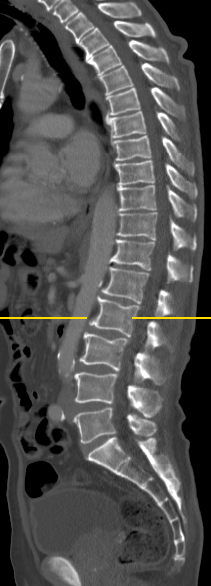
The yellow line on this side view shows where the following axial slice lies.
The slice is at L2.
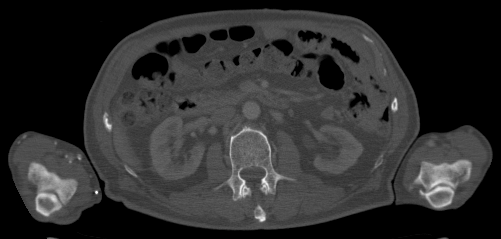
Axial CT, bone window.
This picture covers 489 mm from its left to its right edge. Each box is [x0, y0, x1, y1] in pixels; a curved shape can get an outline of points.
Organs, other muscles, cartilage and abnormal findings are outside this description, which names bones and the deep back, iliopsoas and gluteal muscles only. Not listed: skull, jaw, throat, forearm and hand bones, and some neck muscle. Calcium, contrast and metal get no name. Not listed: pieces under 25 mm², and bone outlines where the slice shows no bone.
[{"structure": "part of L1", "location": "[254, 206, 264, 220] and [241, 186, 250, 196] and [261, 184, 266, 193]"}, {"structure": "L2 vertebra", "location": "outline 245,126 266,135 273,170 293,180 284,177 277,180 273,194 261,182 265,169 245,166 240,171 244,180 241,197 234,200 233,189 226,182 215,190 214,187 231,176 231,135 238,134"}, {"structure": "left 10th rib", "location": "[391, 98, 397, 109]"}, {"structure": "left 11th rib", "location": "[374, 155, 383, 168]"}, {"structure": "right 10th rib", "location": "[104, 112, 110, 131]"}, {"structure": "right 11th rib", "location": "[125, 166, 136, 176]"}, {"structure": "left humerus", "location": "[413, 159, 471, 191]"}, {"structure": "right humerus", "location": "[27, 162, 76, 203]"}, {"structure": "left deep back muscles", "location": "[268, 183, 337, 217]"}, {"structure": "right deep back muscles", "location": "[174, 192, 252, 219]"}, {"structure": "left psoas", "location": "[277, 132, 300, 173]"}, {"structure": "right psoas", "location": "[207, 143, 226, 180]"}]